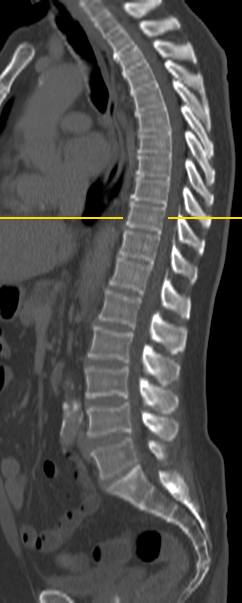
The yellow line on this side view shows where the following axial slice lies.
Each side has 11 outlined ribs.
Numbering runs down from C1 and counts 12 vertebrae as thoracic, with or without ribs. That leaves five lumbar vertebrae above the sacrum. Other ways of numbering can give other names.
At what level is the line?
The line crosses the T10 vertebral body.
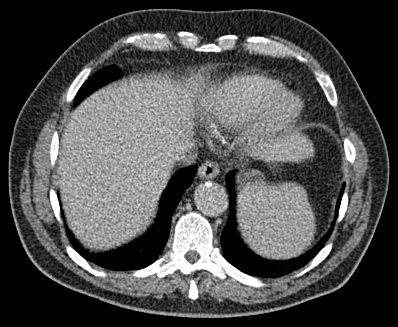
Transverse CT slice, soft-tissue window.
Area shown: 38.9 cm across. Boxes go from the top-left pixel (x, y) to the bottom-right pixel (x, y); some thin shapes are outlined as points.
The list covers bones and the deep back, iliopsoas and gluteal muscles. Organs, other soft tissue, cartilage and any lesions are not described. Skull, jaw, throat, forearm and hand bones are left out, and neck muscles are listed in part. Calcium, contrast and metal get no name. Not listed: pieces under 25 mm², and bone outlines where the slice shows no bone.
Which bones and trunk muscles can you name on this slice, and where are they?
On this slice:
Part of T9: (189, 281) to (195, 298)
T10 vertebra: (157, 213) to (225, 278)
Left 6th rib: (319, 76) to (336, 104)
Left 7th rib: (345, 139) to (355, 161)
Left 8th rib: (339, 194) to (347, 219)
Left 9th rib: (300, 245) to (331, 273)
Left 10th rib: outline (214, 249) (229, 265) (264, 284) (246, 284) (227, 274) (212, 259)
Right 6th rib: (68, 68) to (90, 98)
Right 7th rib: (51, 131) to (57, 162)
Right 8th rib: (51, 189) to (59, 219)
Right 9th rib: (66, 246) to (104, 275)
Right 10th rib: (134, 252) to (171, 276)
Sternum: (196, 44) to (220, 51)
Left deep back muscles: (199, 274) to (251, 299)
Right deep back muscles: (128, 274) to (187, 293)